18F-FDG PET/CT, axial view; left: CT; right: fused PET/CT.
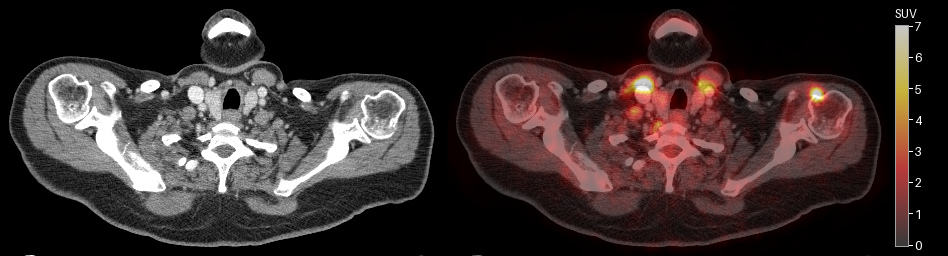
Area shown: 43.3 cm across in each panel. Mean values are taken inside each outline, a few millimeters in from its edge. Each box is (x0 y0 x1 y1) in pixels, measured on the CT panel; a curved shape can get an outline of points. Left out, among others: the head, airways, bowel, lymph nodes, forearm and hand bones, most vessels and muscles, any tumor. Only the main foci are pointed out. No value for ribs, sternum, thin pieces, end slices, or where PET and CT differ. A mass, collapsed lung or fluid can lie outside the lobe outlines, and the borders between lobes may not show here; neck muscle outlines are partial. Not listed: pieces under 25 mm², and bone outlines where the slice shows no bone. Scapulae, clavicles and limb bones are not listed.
The slice passes through the thoracic inlet.
| Structure | Location | Uptake |
|---|---|---|
| left deep back muscles | (229 161 256 187) | SUVmean about 0.9 |
| right deep back muscles | (189 162 218 186) | SUVmean about 0.8 |
| vertebrae (parts of three levels) | (212 122 239 133) and outline 214,136 238,138 253,151 253,155 240,155 231,162 225,174 225,190 219,190 219,167 215,161 203,157 202,151 211,151 224,159 236,148 228,143 209,147 and (186 161 195 169) | - |
| right ribs | (163 134 181 144) and (198 134 209 141) and (178 158 188 164) | - |
| left rib | (245 139 275 152) | - |
Focal uptake at the level of the lower neck, right of the midline, at (176 74 208 96): peak over SUV 7, where the scale ends. A focus of increased uptake lies at the level of the lower neck, 14 cm left of the midline, at (362 86 377 104); peak over SUV 7, where the scale ends. A focus of increased uptake lies at the level of the lower neck, left of the midline, at (249 78 269 98); peak SUV 5.0 in this picture. There is a focus of increased uptake at the level of the lower neck, near the midline, next to the spine and a right rib (peak SUV 4.2 in this picture), at (205 120 215 133). Focal uptake at the level of the lower neck, right of the midline, at (183 107 192 116): peak SUV 4.0 in this picture. At the edge of a vertebra, degenerative change or muscle can take up FDG; infection, inflammation or a tumor can look the same.